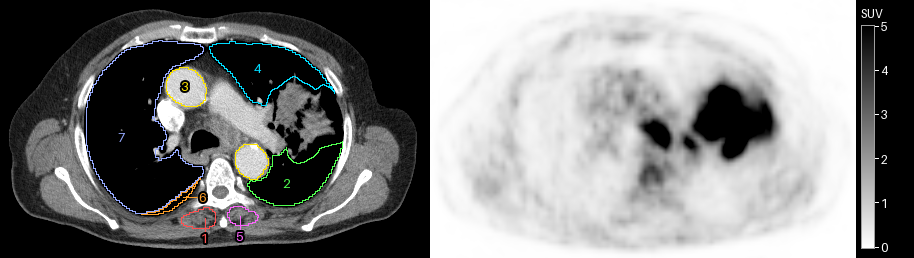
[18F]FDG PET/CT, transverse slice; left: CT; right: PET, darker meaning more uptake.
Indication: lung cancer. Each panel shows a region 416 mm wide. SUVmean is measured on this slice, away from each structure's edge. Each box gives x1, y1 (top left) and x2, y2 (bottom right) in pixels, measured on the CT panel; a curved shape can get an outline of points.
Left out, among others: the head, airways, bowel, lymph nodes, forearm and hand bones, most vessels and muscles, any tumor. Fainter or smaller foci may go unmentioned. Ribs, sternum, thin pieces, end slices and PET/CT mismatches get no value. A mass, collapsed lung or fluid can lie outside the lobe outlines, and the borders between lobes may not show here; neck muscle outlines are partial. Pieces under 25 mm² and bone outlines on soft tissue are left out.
The slice passes through the chest.
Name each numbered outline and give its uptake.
1: right deep back muscles, SUVmean 1.2
2: left lower lobe, SUVmean 0.7
3: aorta, SUVmean 1.6
4: left upper lobe, SUVmean 0.6
5: left deep back muscles, SUVmean 0.8
6: right lower lobe
7: right upper lobe, SUVmean 0.5
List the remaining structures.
Pulmonary artery: x1=210 y1=81 x2=271 y2=142; SUVmean 1.6
Left scapula: outline 364,170 370,171 370,177 345,204 319,217 309,230 303,228 315,217 344,202 351,195 358,177
Right scapula: outline 59,167 66,170 73,189 81,200 113,220 117,227 112,228 103,216 85,207 75,198 66,182 55,173
Sternum: x1=183 y1=27 x2=214 y2=42
Vertebrae (parts of two levels): outline 216,158 222,158 231,167 234,175 232,188 252,201 249,208 240,202 229,203 223,208 206,203 195,210 190,206 192,201 207,193 207,174 and x1=219 y1=215 x2=226 y2=226; SUVmean 3.1
Right ribs: x1=122 y1=37 x2=142 y2=48 and x1=78 y1=77 x2=92 y2=108 and outline 78,126 85,141 89,174 95,186 79,159 75,139 76,127 and x1=198 y1=182 x2=203 y2=194
Left ribs: x1=263 y1=35 x2=299 y2=51 and x1=326 y1=69 x2=342 y2=94 and outline 347,117 351,126 348,154 342,168 332,182 343,151 344,123 and x1=237 y1=179 x2=243 y2=189
An area of increased uptake lies in the chest, left of the midline, next to the left lower lobe and the left upper lobe, covering x1=263 y1=80 x2=345 y2=161; peak above SUV 5, the top of the scale. There is a focus of increased uptake in the chest, near the midline, next to the pulmonary artery and the aorta (peak above SUV 5, the top of the scale), at x1=209 y1=118 x2=242 y2=149. Focal uptake in the chest, left of the midline, next to the pulmonary artery and the aorta, at x1=254 y1=136 x2=270 y2=149: peak above SUV 5, the top of the scale.